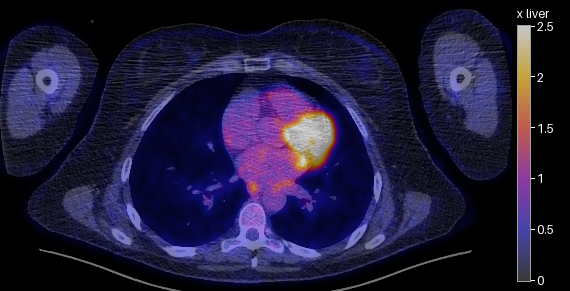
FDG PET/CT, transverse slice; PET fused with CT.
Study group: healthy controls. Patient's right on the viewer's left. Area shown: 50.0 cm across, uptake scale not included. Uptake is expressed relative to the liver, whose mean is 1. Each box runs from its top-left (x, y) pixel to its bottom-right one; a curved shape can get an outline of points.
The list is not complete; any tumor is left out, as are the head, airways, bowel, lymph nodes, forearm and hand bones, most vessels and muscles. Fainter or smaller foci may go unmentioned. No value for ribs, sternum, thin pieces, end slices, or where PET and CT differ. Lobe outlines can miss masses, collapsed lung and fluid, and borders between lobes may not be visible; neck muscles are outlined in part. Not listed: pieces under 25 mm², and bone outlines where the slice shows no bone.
Thoracic level.
Structures:
Left lower lobe: (272, 179) to (372, 247); mean uptake 0.3 times the liver's
Right lower lobe: (130, 145) to (248, 245); mean uptake 0.3 times the liver's
Right middle lobe: (141, 73) to (244, 169); mean uptake 0.2 times the liver's
Left upper lobe: (285, 76) to (372, 187); mean uptake 0.4 times the liver's
Myocardium: (292, 120) to (325, 151); over 2.5 x liver, where the scale ends
Left atrium: (238, 146) to (300, 185); mean uptake 1.0 times the liver's
Right atrium: (221, 97) to (257, 148); mean uptake 0.8 times the liver's
Right ventricle: (268, 91) to (313, 128); mean uptake 1.0 times the liver's
Aorta: (257, 117) to (286, 146) and (262, 190) to (286, 212); mean uptake 0.9 times the liver's
Left deep back muscles: (258, 249) to (293, 265); mean uptake 0.3 times the liver's
Right deep back muscles: (209, 248) to (248, 264); mean uptake 0.3 times the liver's
Left humerus: (450, 66) to (470, 90); mean uptake 0.2 times the liver's
Right humerus: (36, 69) to (57, 93); mean uptake 0.3 times the liver's
Left scapula: (366, 234) to (383, 247)
Right scapula: (113, 229) to (130, 243)
Sternum: (242, 58) to (271, 70)
Vertebrae (parts of two levels): (221, 203) to (282, 251) and (252, 258) to (256, 265); mean uptake 0.7 times the liver's
Right ribs: (141, 97) to (171, 130) and (121, 157) to (131, 180) and (127, 205) to (140, 230) and (166, 246) to (196, 256)
Left ribs: (348, 108) to (367, 137) and (374, 172) to (380, 201) and (345, 225) to (365, 248) and (280, 241) to (319, 256)